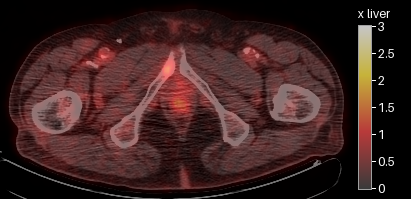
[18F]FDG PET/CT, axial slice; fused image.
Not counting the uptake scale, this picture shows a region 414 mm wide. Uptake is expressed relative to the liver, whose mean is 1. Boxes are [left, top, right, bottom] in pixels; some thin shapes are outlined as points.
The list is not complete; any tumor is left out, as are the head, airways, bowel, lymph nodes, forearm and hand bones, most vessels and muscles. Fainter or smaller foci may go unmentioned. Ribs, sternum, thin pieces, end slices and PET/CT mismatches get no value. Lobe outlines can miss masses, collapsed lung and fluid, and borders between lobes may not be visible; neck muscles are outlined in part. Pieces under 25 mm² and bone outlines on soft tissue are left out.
Pelvis.
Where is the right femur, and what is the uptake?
At [30, 90, 81, 133]; mean uptake 0.3 times the liver's.
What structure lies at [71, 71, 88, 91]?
Right iliopsoas, mean uptake 0.4 times the liver's.
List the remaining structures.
Left iliopsoas: [267, 72, 281, 88]
Left femur: [271, 84, 321, 122]; mean uptake 0.3 times the liver's
Left gluteus maximus: [204, 130, 312, 172]; mean uptake 0.3 times the liver's
Right ischium and pubic bone: outline 170,53 173,56 173,71 140,114 136,141 127,147 118,146 111,138 110,129 137,108; mean uptake 0.5 times the liver's
Right gluteus maximus: [42, 137, 158, 175]; mean uptake 0.3 times the liver's
Left ischium and pubic bone: outline 182,50 189,66 208,86 220,105 247,124 247,134 237,145 224,141 218,113 195,85 180,72; mean uptake 0.3 times the liver's